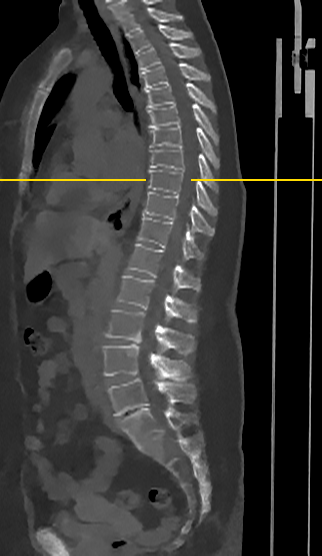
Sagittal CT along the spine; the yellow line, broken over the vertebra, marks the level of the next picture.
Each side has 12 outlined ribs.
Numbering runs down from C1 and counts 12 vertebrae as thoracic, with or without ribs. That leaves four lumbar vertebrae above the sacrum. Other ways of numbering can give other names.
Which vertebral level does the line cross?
Level: T9.
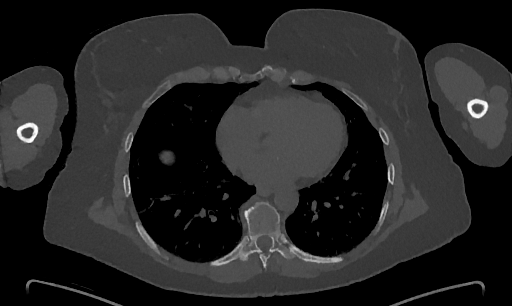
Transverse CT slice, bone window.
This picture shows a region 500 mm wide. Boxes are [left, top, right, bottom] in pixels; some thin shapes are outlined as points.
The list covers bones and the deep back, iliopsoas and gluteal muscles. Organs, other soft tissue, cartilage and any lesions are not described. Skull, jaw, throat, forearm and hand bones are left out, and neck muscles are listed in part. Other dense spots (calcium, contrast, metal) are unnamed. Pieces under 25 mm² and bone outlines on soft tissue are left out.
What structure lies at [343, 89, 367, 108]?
Left 5th rib.
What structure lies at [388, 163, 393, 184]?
Left 7th rib.
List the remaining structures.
Right humerus: [15, 121, 37, 143]
Sternum: [257, 71, 263, 76]
Part of T8: [261, 256, 266, 267]
Left humerus: [467, 98, 489, 118]
Right 9th rib: outline 246,236 248,242 236,258 223,264 208,265 229,254
Right 8th rib: [137, 222, 160, 255]
Right 6th rib: [124, 132, 133, 151]
Left 9th rib: outline 281,234 287,243 304,253 342,259 336,262 306,261 295,256 282,243
Left deep back muscles: [269, 256, 310, 275]
T9 vertebra: [236, 202, 294, 259]
Right deep back muscles: [220, 257, 259, 276]
Right 5th rib: [143, 83, 170, 107]
Right 7th rib: [123, 174, 130, 196]
Left 6th rib: [378, 128, 388, 144]
Left 8th rib: [375, 202, 388, 233]